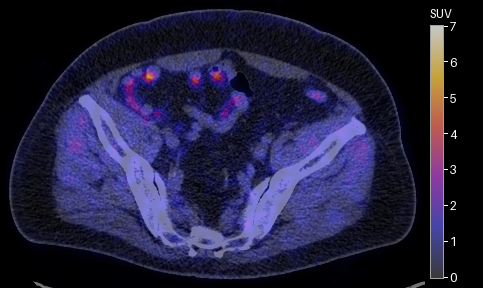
[18F]FDG PET/CT, axial slice; fused image.
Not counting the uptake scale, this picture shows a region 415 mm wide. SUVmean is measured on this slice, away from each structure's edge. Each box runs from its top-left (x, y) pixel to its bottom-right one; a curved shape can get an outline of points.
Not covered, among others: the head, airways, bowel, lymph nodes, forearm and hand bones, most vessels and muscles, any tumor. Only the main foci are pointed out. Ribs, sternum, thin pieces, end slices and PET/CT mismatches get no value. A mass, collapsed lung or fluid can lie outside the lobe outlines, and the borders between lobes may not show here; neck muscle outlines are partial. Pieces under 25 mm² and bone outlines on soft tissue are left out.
Pelvis.
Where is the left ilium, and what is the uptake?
Outline (352, 118) (363, 124) (365, 131) (347, 138) (331, 160) (299, 178) (271, 228) (262, 237) (256, 235) (253, 229) (256, 207) (269, 189) (273, 175) (308, 155) (327, 136) (342, 132); SUVmean about 1.2.
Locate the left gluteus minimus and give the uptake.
Outline (356, 135) (362, 136) (365, 146) (339, 171) (328, 177) (306, 180) (310, 173) (331, 161) (350, 136); SUVmean about 1.4.
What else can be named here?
Left iliac artery: (263, 133) to (274, 141)
Right ilium: outline (86, 95) (105, 110) (121, 138) (151, 167) (152, 183) (160, 201) (155, 228) (147, 226) (124, 168) (102, 144) (89, 110) (79, 101); SUVmean about 1.2
Left gluteus maximus: outline (349, 209) (357, 212) (357, 218) (339, 231) (293, 244) (265, 257) (252, 255) (253, 250) (293, 221); SUVmean about 0.9
Right gluteus maximus: outline (58, 185) (125, 213) (158, 242) (162, 251) (157, 254) (146, 251) (125, 238) (67, 217) (56, 203) (55, 188); SUVmean about 0.8
Right iliac artery: (163, 127) to (171, 135)
Right iliac vein: (166, 135) to (178, 147)
Left iliac vein: (253, 141) to (268, 158)
Right iliopsoas: (98, 96) to (160, 158); SUVmean about 1.1
Sacrum: outline (156, 176) (165, 187) (166, 200) (163, 201) (166, 202) (165, 211) (171, 228) (186, 238) (193, 227) (212, 230) (227, 239) (240, 235) (246, 228) (244, 215) (250, 193) (261, 182) (266, 184) (252, 213) (255, 235) (248, 248) (226, 249) (218, 257) (209, 248) (205, 253) (199, 249) (196, 254) (189, 255) (188, 244) (170, 246) (164, 243) (158, 234) (163, 202); SUVmean about 0.9
Left gluteus medius: (292, 145) to (372, 212); SUVmean about 1.2
Right gluteus medius: (56, 116) to (132, 204); SUVmean about 1.2
Right gluteus minimus: outline (76, 108) (88, 115) (98, 140) (120, 165) (123, 178) (116, 178) (90, 149) (73, 118); SUVmean about 1.4
Left iliopsoas: (270, 112) to (348, 167); SUVmean about 1.2
There is increased uptake outside the named organs at (145, 74) to (152, 79) (peak SUV 5.6 in this picture).